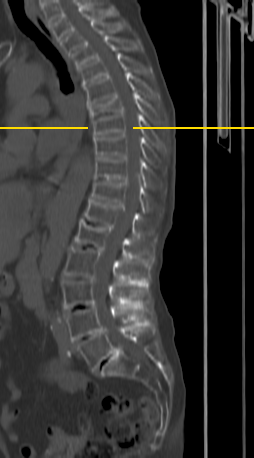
The yellow line on this side view shows where the following axial slice lies.
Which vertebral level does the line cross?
Level: T8.
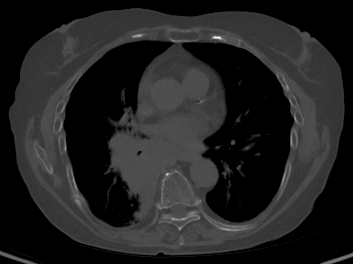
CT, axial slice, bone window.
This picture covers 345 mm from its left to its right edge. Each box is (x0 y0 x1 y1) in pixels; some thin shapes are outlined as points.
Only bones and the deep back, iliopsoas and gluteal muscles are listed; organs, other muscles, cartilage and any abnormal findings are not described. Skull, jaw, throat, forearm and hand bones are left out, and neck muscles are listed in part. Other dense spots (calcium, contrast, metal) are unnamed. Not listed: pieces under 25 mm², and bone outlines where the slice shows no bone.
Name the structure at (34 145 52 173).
Right scapula.
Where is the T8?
At (161 171 196 208) and (159 214 199 229).
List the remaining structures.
Sternum: (167 29 199 42)
Right paraspinal muscles: (142 225 175 242)
Right ribs: (65 75 79 94) and (56 104 63 114) and (53 119 61 132) and (59 137 65 155) and (67 166 84 213)
Left ribs: (238 41 256 55) and (277 73 288 90) and (290 97 297 109) and (294 110 303 125) and (290 130 297 148) and (276 164 290 201) and (200 208 249 230)
Part of T7: (179 236 183 244)
Left paraspinal muscles: (185 224 221 241)